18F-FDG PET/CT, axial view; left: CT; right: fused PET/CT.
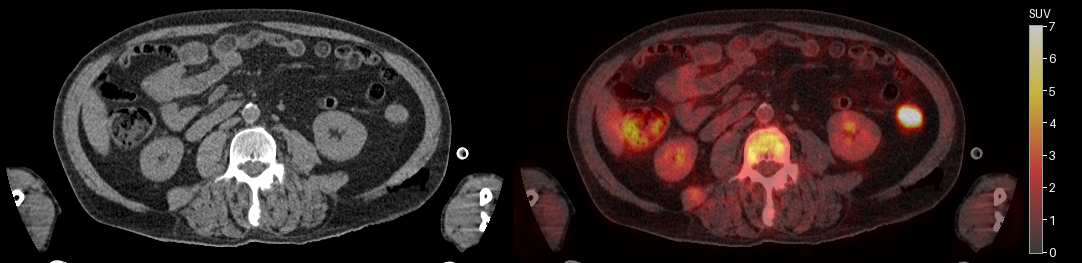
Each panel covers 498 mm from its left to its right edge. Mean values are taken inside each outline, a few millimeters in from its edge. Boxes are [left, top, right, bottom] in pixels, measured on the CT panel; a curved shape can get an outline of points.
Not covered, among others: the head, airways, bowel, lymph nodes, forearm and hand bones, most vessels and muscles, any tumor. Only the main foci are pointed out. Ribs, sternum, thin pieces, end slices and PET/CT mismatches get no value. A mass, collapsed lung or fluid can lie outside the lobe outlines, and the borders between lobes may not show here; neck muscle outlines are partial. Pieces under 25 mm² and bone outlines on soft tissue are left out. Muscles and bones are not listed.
Abdomen.
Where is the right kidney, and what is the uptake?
At [140, 136, 183, 180]; SUVmean 2.3.
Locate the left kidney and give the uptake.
At [312, 112, 367, 160]; SUVmean 2.0.
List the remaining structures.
Inferior vena cava: [223, 118, 237, 126]
Aorta: [241, 104, 260, 121]; SUVmean 1.6
Liver: [81, 90, 108, 154]; SUVmean 1.8
There is also increased uptake at [383, 107, 407, 126] (peak above SUV 7, the top of the scale), outside the named organs. Uptake is also increased at [110, 122, 123, 141] (peak SUV 5.5 in this picture).